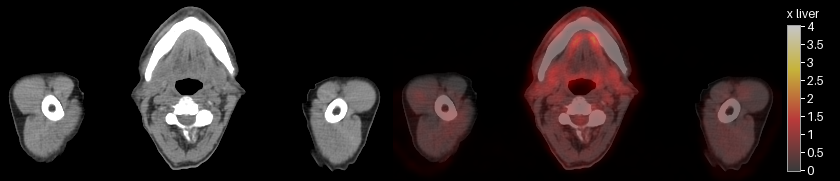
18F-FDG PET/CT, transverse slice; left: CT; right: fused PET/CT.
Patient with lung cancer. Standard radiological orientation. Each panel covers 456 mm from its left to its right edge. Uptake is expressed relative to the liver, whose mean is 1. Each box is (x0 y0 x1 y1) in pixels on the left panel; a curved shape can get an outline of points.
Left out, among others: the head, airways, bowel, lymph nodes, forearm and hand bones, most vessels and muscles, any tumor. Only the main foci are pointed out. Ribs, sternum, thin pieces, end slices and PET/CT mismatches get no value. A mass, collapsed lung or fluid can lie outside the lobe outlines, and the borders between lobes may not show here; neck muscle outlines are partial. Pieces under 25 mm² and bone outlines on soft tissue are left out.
Level of the upper cervical spine.
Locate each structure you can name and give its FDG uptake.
Outlined structures:
Left humerus: (325 99 346 122); mean uptake 0.3 times the liver's
Right humerus: (42 96 63 120); mean uptake 0.5 times the liver's
Cervical vertebrae (parts of two levels): (180 97 190 103) and (173 104 211 123) and (166 113 176 123) and (173 120 182 126) and (196 120 204 125) and (184 131 188 139)
A focus of increased uptake lies at the level of the upper neck, over 4 cm in front of the spine, at (196 35 204 45); peak uptake 1.8 times the liver's mean. There is a focus of increased uptake at the level of the upper neck, over 4 cm in front of the spine, near the midline (peak uptake 1.7 times the liver's mean), at (179 37 187 46).